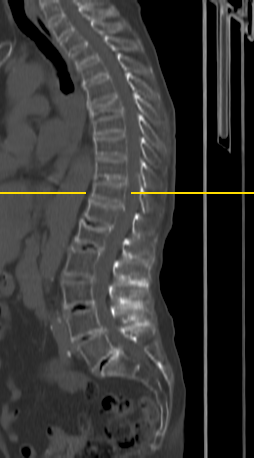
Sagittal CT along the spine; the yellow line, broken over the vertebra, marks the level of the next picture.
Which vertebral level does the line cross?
Level: T11.
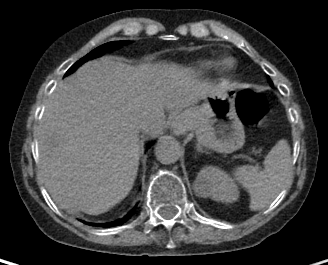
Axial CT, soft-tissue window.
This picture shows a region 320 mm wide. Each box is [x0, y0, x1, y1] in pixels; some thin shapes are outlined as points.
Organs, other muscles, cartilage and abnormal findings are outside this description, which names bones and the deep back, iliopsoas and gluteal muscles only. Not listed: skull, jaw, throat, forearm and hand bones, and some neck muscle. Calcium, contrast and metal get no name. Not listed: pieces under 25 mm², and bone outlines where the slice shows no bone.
The part of T10 is at [167, 240, 174, 247]. T11: [144, 172, 193, 232]. The left paraspinal muscles are at [175, 226, 227, 243]. The right paraspinal muscles are at [115, 230, 165, 245]. Right ribs: [57, 60, 71, 73] and [45, 81, 54, 94] and [36, 107, 43, 119] and [32, 142, 37, 161] and [42, 190, 58, 214] and [94, 224, 131, 234]. Left ribs: [240, 43, 251, 55] and [263, 64, 275, 76] and [279, 85, 289, 95] and [289, 109, 296, 122] and [293, 143, 298, 162] and [265, 192, 284, 212] and [188, 205, 230, 228].